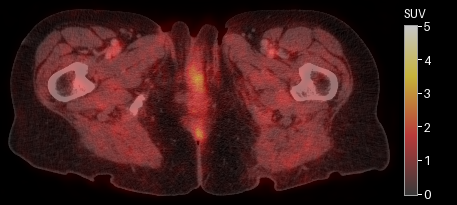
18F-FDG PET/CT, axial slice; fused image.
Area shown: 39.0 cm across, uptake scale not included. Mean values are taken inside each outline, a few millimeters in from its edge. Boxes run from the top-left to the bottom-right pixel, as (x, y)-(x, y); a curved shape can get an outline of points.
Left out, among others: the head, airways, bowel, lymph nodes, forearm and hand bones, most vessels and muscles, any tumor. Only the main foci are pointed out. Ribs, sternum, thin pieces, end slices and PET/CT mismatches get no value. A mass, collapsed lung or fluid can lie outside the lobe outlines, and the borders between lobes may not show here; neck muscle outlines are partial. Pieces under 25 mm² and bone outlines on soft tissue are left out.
The slice passes through the pelvis.
[{"structure": "left gluteus maximus", "location": "(257, 114)-(328, 167)", "uptake": "SUVmean 1.1"}, {"structure": "right gluteus maximus", "location": "(70, 116)-(159, 164)", "uptake": "SUVmean 1.1"}, {"structure": "right ischium", "location": "(129, 94)-(145, 115)"}, {"structure": "left femur", "location": "(292, 62)-(337, 100)", "uptake": "SUVmean 0.8"}, {"structure": "right femur", "location": "(48, 62)-(93, 101)", "uptake": "SUVmean 0.9"}]